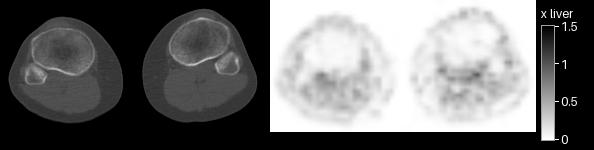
[18F]FDG PET/CT, axial slice (bone window); CT on the left, PET in inverted gray scale on the right.
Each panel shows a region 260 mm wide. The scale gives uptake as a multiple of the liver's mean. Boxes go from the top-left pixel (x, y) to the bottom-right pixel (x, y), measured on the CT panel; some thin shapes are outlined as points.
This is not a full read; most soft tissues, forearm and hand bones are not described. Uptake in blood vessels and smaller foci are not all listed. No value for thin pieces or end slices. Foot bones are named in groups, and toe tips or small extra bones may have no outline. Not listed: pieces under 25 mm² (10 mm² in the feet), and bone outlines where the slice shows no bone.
Knee region.
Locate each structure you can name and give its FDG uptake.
Left fibula, (214, 50) to (239, 75), mean uptake 0.1 times the liver's. The right fibula is at (24, 63) to (47, 84), mean uptake 0.1 times the liver's. Left tibia, (168, 16) to (229, 67), mean uptake 0.1 times the liver's. Right tibia, (31, 27) to (94, 76), mean uptake 0.1 times the liver's.